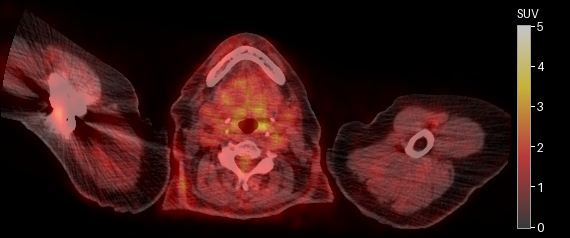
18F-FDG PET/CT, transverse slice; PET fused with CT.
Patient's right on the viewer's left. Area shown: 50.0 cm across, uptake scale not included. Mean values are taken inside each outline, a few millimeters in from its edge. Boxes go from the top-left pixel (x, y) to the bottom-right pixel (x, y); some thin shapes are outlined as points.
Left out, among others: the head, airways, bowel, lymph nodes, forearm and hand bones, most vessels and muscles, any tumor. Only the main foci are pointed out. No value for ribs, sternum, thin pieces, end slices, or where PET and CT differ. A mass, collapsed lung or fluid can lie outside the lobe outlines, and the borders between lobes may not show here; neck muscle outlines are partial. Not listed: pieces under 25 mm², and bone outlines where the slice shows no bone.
Level of the middle cervical spine.
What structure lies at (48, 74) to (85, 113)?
Right humerus, SUVmean 0.9.
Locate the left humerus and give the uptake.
At (406, 129) to (434, 157); SUVmean 0.7.
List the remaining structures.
Cervical vertebra: outline (246, 140) (256, 144) (260, 153) (256, 157) (234, 155) (234, 163) (244, 174) (267, 158) (266, 152) (276, 156) (271, 158) (273, 166) (270, 170) (247, 178) (247, 190) (244, 190) (242, 183) (237, 188) (238, 175) (223, 165) (218, 157) (229, 143); SUVmean 1.4